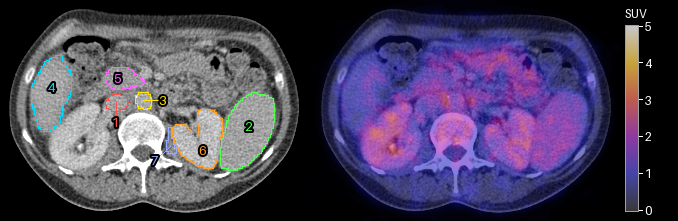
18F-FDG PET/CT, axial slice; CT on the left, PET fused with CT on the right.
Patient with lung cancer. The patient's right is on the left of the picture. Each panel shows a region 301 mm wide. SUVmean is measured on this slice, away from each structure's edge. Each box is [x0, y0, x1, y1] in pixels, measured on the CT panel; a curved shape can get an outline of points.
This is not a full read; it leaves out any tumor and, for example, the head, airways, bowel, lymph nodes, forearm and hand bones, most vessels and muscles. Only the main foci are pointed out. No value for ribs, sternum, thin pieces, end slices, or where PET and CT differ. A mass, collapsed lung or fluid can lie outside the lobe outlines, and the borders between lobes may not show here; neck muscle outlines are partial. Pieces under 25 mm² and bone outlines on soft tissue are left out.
Abdomen.
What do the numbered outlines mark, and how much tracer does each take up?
1: inferior vena cava, SUVmean about 1.6
2: spleen, SUVmean about 1.7
3: aorta, SUVmean about 1.7
4: liver
5: pancreas, SUVmean about 1.5
6: left kidney, SUVmean about 2.0
7: left psoas
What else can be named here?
Right kidney: [49, 103, 108, 168]; SUVmean about 2.1
Stomach: [145, 43, 176, 51]
Left deep back muscles: [149, 169, 211, 200]; SUVmean about 0.7
Right deep back muscles: [75, 172, 139, 199]; SUVmean about 0.7
Right psoas: [108, 134, 119, 159]
Vertebra: outline 132,114 153,115 162,123 164,139 159,146 160,154 180,163 179,166 159,168 151,163 146,166 145,191 141,191 143,177 139,166 103,170 103,166 120,160 125,154 125,147 118,139 118,127; SUVmean about 2.1
Right ribs: [26, 67, 34, 80] and [23, 129, 31, 142] and [60, 167, 71, 173]
Left ribs: [275, 75, 282, 86] and [263, 146, 273, 159] and [215, 172, 228, 176]